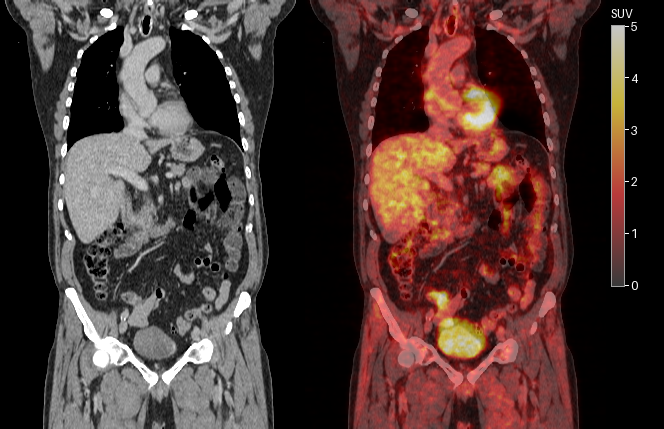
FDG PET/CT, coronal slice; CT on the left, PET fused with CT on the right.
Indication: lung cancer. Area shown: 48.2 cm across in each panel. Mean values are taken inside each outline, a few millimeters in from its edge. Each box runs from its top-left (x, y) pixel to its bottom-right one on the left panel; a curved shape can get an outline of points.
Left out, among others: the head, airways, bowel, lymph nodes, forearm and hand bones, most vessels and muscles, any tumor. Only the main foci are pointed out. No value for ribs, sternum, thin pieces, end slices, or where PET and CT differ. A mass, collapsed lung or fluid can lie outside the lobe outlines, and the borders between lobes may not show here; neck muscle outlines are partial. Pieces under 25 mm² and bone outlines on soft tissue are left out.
The plane lies in the middle of the trunk.
Anatomy and uptake:
- Bladder: (134, 333) to (175, 359); peak above the display maximum of SUV 5
- Liver: (63, 133) to (175, 243); mean SUV 2.6
- Lower lobe of the left lung: outline (225, 122) (232, 122) (235, 126) (238, 126) (238, 140) (241, 147) (230, 136) (217, 130) (212, 130) (211, 127) (221, 126)
- Lower lobe of the right lung: (68, 118) to (123, 147); mean SUV 0.5
- Middle lobe of the right lung: (68, 90) to (120, 130); mean SUV 0.4
- Upper lobe of the left lung: (170, 28) to (238, 128); mean SUV 0.5
- Upper lobe of the right lung: (74, 28) to (122, 95); mean SUV 0.5
- Pancreas: (136, 204) to (153, 228) and (170, 163) to (184, 175); mean SUV 2.4
- Stomach with its contents: (169, 137) to (204, 160); mean SUV 2.0
- Left lobe of the thyroid: (156, 9) to (157, 16)
- Heart muscle: outline (171, 97) (177, 97) (183, 101) (191, 116) (191, 123) (187, 130) (177, 136) (165, 136) (164, 134) (159, 134) (157, 130) (158, 127) (159, 129) (171, 131) (172, 129) (177, 129) (183, 123) (181, 112) (172, 104) (164, 104); mean SUV 3.5
- Left atrium: (149, 105) to (163, 126)
- Right atrium: (117, 96) to (146, 128); mean SUV 1.8
- Left ventricle: (157, 105) to (182, 130); mean SUV 4.3
- Aorta: (122, 37) to (164, 111); mean SUV 1.7
- Left iliac artery: (194, 326) to (199, 331)
- Right iliac artery: (120, 311) to (128, 319)
- Left external iliac or femoral vein: (190, 330) to (198, 340)
- Right iliac vein: (119, 320) to (127, 332)
- IVC: (123, 126) to (146, 138); mean SUV 1.5
- Portal or splenic vein: (105, 167) to (146, 188) and (165, 172) to (172, 177); mean SUV 1.9
- Pulmonary artery: (143, 64) to (158, 83); mean SUV 1.5
- Right gluteus minimus: (68, 302) to (79, 336); mean SUV 1.8
- Left iliopsoas muscle: (200, 298) to (237, 377); mean SUV 0.8
- Right iliopsoas muscle: (82, 302) to (116, 336) and (80, 363) to (95, 381); mean SUV 1.0
- Left pelvic bone: outline (203, 339) (207, 339) (211, 345) (209, 359) (200, 362) (184, 362) (169, 380) (169, 383) (165, 383) (162, 379) (162, 373) (180, 360) (187, 348) (193, 343) (199, 343); mean SUV 1.5
- Left iliac bone: (234, 292) to (249, 316) and (227, 324) to (230, 332); mean SUV 1.2
- Right pelvic bone: outline (106, 337) (113, 337) (121, 345) (125, 345) (139, 362) (154, 373) (157, 373) (155, 383) (151, 385) (132, 362) (126, 361) (122, 364) (115, 364) (109, 361) (109, 358) (100, 347) (101, 341); mean SUV 1.4
- Right iliac bone: outline (67, 288) (73, 288) (78, 302) (94, 330) (96, 340) (91, 340) (85, 334) (81, 318) (65, 293); mean SUV 1.5
- Left clavicle: (185, 9) to (196, 20); mean SUV 0.9
- Right clavicle: (101, 9) to (111, 18)
- Right femur: (93, 350) to (108, 368)
- Right ribs: (105, 24) to (114, 31) and (90, 37) to (95, 42) and (77, 51) to (81, 57) and (70, 67) to (76, 76) and (68, 82) to (73, 91) and (65, 97) to (70, 106) and (63, 116) to (67, 128) and (61, 142) to (66, 154) and (59, 174) to (62, 183) and (58, 199) to (61, 209) and (65, 230) to (69, 239)
- Left ribs: (182, 24) to (193, 31) and (203, 36) to (208, 42) and (216, 51) to (222, 57) and (225, 67) to (230, 74) and (229, 81) to (234, 87) and (234, 94) to (238, 102) and (239, 112) to (243, 125) and (241, 139) to (247, 149) and (245, 167) to (249, 177) and (250, 193) to (252, 203) and (246, 223) to (251, 231)
There is increased uptake outside the named organs at (129, 292) to (140, 304) and (193, 169) to (198, 177) (highest among them: peak above the display maximum of SUV 5). Uptake is also increased at (138, 318) to (149, 334) (SUV up to 4.9 here).